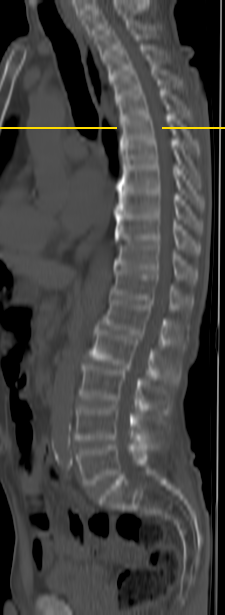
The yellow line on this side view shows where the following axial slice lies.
The slice is at T6.
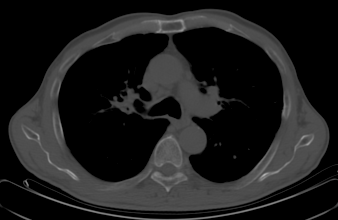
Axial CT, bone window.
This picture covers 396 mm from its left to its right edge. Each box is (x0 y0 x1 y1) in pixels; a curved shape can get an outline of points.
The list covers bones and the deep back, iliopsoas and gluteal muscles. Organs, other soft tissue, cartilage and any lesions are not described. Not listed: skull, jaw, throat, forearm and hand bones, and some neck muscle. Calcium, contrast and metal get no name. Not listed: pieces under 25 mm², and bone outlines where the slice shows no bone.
Anatomy:
- T6 vertebra: (154 136 181 167) and (151 173 186 190)
- Left 3rd rib: (227 25 247 36)
- Left 4th rib: (268 52 283 70)
- Left 5th rib: (282 96 290 119)
- Left 6th rib: outline 272,146 276,146 275,151 264,169 252,181 244,186 236,188 242,186 246,176 260,162
- Right 3rd rib: (94 34 118 46)
- Right 4th rib: (60 53 78 70)
- Right 5th rib: (50 82 59 98)
- Right 6th rib: (53 116 63 144)
- Right 7th rib: outline 149,164 152,165 152,170 139,183 130,188 104,189 106,184 133,179 141,174
- Sternum: (157 19 184 32)
- Left scapula: outline 309,134 313,136 310,143 298,147 292,159 285,166 260,181 256,180 263,173 275,171 290,160 296,143 302,136
- Right scapula: outline 23,126 38,134 40,143 48,153 52,163 60,168 68,169 80,180 74,179 51,164 39,143 25,135 22,129
- Left deep back muscles: (173 183 200 200)
- Right deep back muscles: (134 182 163 200)